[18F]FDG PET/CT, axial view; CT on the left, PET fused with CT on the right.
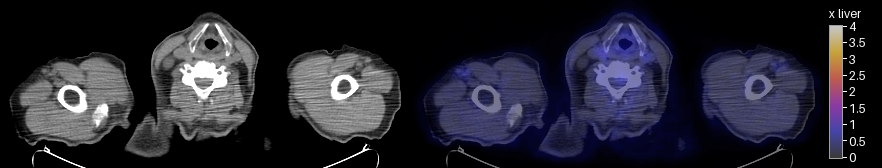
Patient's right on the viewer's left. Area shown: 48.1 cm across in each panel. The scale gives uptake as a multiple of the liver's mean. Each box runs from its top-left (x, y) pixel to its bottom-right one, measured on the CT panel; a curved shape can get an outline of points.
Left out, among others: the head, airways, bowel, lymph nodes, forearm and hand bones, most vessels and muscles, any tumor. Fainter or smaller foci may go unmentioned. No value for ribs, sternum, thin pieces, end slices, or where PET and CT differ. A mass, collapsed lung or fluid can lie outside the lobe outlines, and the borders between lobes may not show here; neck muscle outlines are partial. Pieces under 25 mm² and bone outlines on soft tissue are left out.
Level of the middle cervical spine.
Anatomy and uptake:
- Left humerus: (332, 74) to (358, 99); mean uptake 0.3 times the liver's
- Right humerus: (58, 85) to (85, 111); mean uptake 0.3 times the liver's
- Right scapula: (95, 105) to (106, 123)
- Cervical vertebra: (180, 62) to (227, 98)